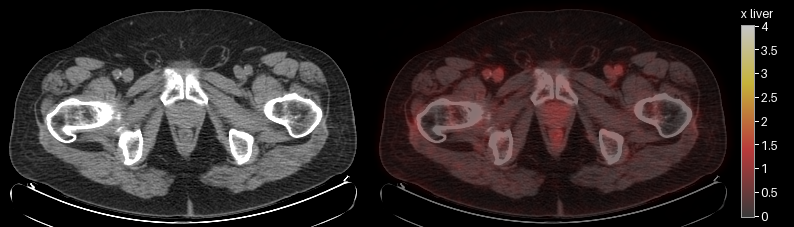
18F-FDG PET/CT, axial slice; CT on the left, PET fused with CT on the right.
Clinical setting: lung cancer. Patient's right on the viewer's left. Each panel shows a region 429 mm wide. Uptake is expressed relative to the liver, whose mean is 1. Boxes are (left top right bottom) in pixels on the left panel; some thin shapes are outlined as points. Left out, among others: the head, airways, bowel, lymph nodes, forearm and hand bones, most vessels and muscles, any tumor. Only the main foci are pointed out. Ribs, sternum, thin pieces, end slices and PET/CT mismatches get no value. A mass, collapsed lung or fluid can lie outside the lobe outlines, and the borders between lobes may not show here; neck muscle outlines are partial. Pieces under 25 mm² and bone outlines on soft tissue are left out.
Pelvic level.
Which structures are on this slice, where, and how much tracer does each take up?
Outlined structures:
Left femoral artery: (245 65 251 73)
Right femoral artery: (113 70 120 77)
Left femoral vein: (234 66 243 76)
Right femoral vein: (122 69 133 80)
Left gluteus maximus: (205 136 322 190); mean uptake 0.2 times the liver's
Right gluteus maximus: outline 48,143 106,156 131,170 161,174 169,180 169,184 164,192 157,195 142,196 132,193 85,175 53,154 47,147; mean uptake 0.3 times the liver's
Left iliopsoas: (254 75 280 95); mean uptake 0.3 times the liver's
Right iliopsoas: (88 76 114 95); mean uptake 0.3 times the liver's
Left ischium: (229 129 252 164); mean uptake 0.3 times the liver's
Left hip bone: (185 72 207 105); mean uptake 0.4 times the liver's
Right ischium: (118 131 142 164); mean uptake 0.4 times the liver's
Right pubic bone: (161 69 182 105); mean uptake 0.4 times the liver's
Left femur: (264 93 321 137); mean uptake 0.2 times the liver's
Right femur: (47 98 120 142); mean uptake 0.3 times the liver's